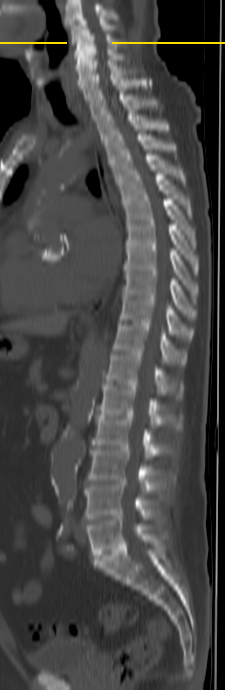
The yellow line on this side view shows where the following axial slice lies.
The line runs through the body of C4.
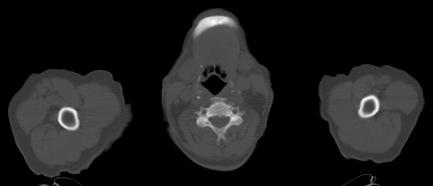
Transverse CT slice, bone window.
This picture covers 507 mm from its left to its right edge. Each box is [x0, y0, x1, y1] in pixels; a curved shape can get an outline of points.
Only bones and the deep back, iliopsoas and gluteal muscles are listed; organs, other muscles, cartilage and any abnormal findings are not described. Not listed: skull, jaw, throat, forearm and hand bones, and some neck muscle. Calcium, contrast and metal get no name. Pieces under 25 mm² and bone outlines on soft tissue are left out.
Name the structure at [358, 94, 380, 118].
Left humerus.
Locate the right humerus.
At [57, 106, 78, 130].
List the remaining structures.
C4 vertebra: [196, 100, 243, 143]